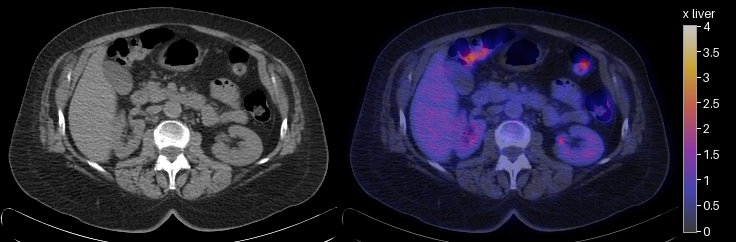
[18F]FDG PET/CT, transverse slice; CT on the left, PET fused with CT on the right.
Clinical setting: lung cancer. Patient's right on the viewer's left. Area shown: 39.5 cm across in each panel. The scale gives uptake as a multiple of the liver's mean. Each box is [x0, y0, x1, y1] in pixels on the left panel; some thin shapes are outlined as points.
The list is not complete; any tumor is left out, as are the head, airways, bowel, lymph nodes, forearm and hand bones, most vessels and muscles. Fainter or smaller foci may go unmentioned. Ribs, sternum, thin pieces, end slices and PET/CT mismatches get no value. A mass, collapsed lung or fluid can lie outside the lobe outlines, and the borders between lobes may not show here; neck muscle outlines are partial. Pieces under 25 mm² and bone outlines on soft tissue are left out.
Abdominal level.
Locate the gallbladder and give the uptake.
At [103, 61, 132, 93]; mean uptake 0.6 times the liver's.
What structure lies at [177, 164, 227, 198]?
Left deep back muscles, mean uptake 0.3 times the liver's.
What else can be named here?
Inferior vena cava: [146, 106, 161, 114]
Aorta: [163, 101, 181, 118]; mean uptake 0.7 times the liver's
Right deep back muscles: [118, 168, 166, 196]; mean uptake 0.3 times the liver's
Left kidney: [212, 125, 262, 165]; mean uptake 1.1 times the liver's
Right kidney: [112, 115, 144, 157]; mean uptake 1.1 times the liver's
Vertebrae (parts of two levels): [154, 121, 188, 146] and [178, 154, 189, 168] and [154, 156, 164, 170] and [161, 159, 182, 188]
Left rib: [281, 119, 286, 136]
Liver: [68, 46, 116, 161]; here 1.0 times the whole liver's mean
Right psoas: [143, 131, 152, 156]
Stomach: [158, 38, 200, 70]; mean uptake 0.2 times the liver's
Pancreas: [144, 81, 170, 101]; mean uptake 0.7 times the liver's
Left psoas: [190, 133, 202, 155]
Right rib: [59, 110, 63, 131]
There is also increased uptake at [125, 53, 135, 61] (peak uptake 2.5 times the liver's mean).